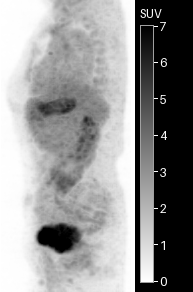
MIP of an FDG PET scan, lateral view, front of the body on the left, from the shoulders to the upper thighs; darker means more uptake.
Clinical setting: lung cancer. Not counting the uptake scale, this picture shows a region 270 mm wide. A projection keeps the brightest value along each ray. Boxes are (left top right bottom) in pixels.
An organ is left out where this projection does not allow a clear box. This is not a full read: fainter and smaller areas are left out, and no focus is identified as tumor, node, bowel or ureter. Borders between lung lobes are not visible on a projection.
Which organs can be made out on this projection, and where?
From top to bottom:
Liver: (20 79 110 172); projected value about SUV 3.1
Urinary bladder: (35 222 82 255); peak above SUV 7, the top of the scale
Kidney region: (70 112 100 166); peak SUV 6.1 in this picture
Further increased uptake at (56 176 66 189) (peak SUV 4.7 in this picture) lies outside the named organs, though on this projection it may overlap them.